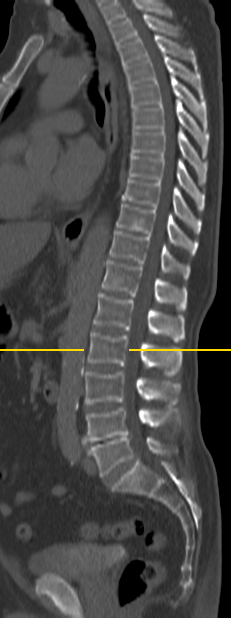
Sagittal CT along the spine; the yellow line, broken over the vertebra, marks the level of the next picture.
The line crosses the L2 vertebral body.
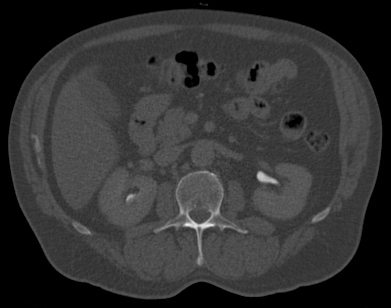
Axial CT, bone window.
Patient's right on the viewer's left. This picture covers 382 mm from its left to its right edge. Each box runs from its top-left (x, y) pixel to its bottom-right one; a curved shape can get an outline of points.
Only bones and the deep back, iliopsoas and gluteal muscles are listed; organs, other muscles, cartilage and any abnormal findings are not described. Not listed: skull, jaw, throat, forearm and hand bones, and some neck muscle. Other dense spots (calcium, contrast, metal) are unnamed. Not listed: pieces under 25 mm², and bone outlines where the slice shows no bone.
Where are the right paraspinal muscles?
At (127, 233) to (194, 277).
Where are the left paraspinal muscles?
At (206, 232) to (276, 275).
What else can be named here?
Right psoas muscle: (157, 184) to (173, 215)
L2: outline (194, 172) (216, 175) (223, 188) (219, 214) (246, 232) (217, 224) (204, 227) (200, 235) (200, 264) (197, 263) (200, 253) (194, 227) (172, 224) (154, 231) (180, 214) (175, 195) (178, 182)
Left psoas muscle: (227, 181) to (242, 215)
Right rib 11: (72, 221) to (89, 234)
Left rib 11: (312, 207) to (330, 221)